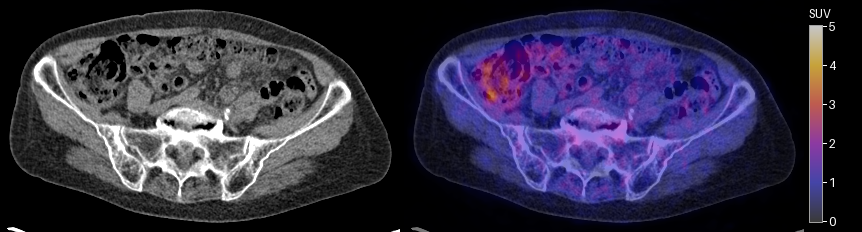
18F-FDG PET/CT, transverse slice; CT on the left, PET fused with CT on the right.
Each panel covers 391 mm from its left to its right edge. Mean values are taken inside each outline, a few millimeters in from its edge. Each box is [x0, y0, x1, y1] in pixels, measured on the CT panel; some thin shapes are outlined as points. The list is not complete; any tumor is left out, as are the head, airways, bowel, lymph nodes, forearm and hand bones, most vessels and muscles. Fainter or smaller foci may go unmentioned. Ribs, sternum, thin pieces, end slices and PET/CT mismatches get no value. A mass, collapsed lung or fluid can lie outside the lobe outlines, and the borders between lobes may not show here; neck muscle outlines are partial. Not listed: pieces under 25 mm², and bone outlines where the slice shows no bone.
The slice passes through the pelvis.
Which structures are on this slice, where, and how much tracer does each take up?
Structures:
Left iliac artery: [223, 108, 241, 120]
Right common iliac artery: [180, 86, 197, 97]
Left iliac vein: outline 177,98 204,101 221,112 226,120 234,121 234,125 229,127 211,114 178,104 175,102
Right iliac vein: [148, 98, 176, 114]
Left deep back muscles: [186, 180, 216, 201]; SUVmean 1.2
Right deep back muscles: [146, 174, 174, 197]; SUVmean 1.2
Left gluteus maximus: [252, 160, 314, 196]; SUVmean 0.6
Right gluteus maximus: [65, 146, 116, 182]; SUVmean 0.7
Left gluteus medius: outline 342,109 350,111 350,122 333,147 302,154 265,170 266,162 275,152 289,141 324,125; SUVmean 0.9
Right gluteus medius: outline 35,89 44,91 91,129 104,143 107,154 101,156 52,128 41,114; SUVmean 0.8
Left iliacus: outline 320,98 318,111 305,124 276,136 266,136 258,131 260,126 283,115 305,111; SUVmean 1.1
Left psoas: [232, 92, 261, 119]; SUVmean 1.1
Right psoas: [126, 81, 150, 111]; SUVmean 1.2
Right iliacus: outline 68,88 81,100 97,106 103,112 114,112 122,119 119,122 95,119 75,102; SUVmean 1.5
Left ilium: outline 334,80 344,81 350,91 347,104 319,124 286,140 268,154 254,181 239,196 228,201 222,199 222,178 245,159 249,138 281,138 304,126 319,111 329,83; SUVmean 1.0
Right ilium: outline 45,55 51,55 56,61 60,84 81,111 97,123 119,125 117,134 125,151 144,168 141,190 132,190 123,184 112,165 108,146 97,129 52,96 35,79 35,65; SUVmean 1.0
Sacrum: [120, 121, 248, 190]; SUVmean 1.3
Vertebra: [166, 109, 207, 124]